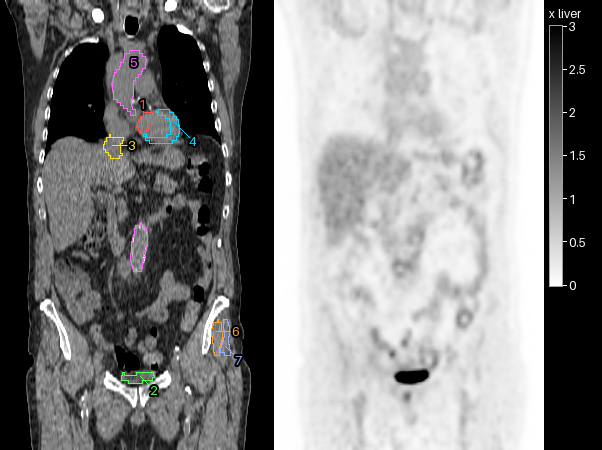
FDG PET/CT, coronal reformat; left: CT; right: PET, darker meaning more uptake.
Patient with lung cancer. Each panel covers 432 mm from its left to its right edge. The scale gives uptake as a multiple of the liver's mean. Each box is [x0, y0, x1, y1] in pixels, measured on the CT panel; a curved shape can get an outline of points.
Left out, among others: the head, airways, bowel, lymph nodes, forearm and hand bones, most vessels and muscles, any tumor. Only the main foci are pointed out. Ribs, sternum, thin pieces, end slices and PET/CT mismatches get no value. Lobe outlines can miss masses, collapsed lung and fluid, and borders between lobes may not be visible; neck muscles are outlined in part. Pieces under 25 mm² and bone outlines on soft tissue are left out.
The plane lies in the middle of the trunk.
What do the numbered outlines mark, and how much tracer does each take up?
1: left atrium, mean uptake 0.8 times the liver's
2: urinary bladder, peak above 3 times the liver's mean, the top of the scale
3: inferior vena cava, mean uptake 0.8 times the liver's
4: myocardium, mean uptake 0.4 times the liver's
5: aorta, mean uptake 0.8 times the liver's
6: left gluteus minimus, mean uptake 0.3 times the liver's
7: left gluteus medius
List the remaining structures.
Liver: [42, 137, 135, 249]; mean uptake on this slice 1.0 times the whole liver's mean
Left lower lobe: [184, 119, 219, 140]
Right lower lobe: outline 57,128 83,128 84,131 91,131 92,134 101,134 101,136 97,136 96,140 84,140 84,137 78,136 77,133 63,133 62,136 55,137 55,140 47,147 46,152 48,134 52,134
Right middle lobe: [48, 94, 103, 133]; mean uptake 0.2 times the liver's
Left upper lobe: [157, 28, 213, 130]; mean uptake 0.2 times the liver's
Right upper lobe: [53, 44, 107, 96]; mean uptake 0.2 times the liver's
Pancreas: [156, 172, 177, 193] and [117, 200, 126, 221]; mean uptake 0.8 times the liver's
Stomach: [142, 147, 183, 171]; mean uptake 0.8 times the liver's
Right thyroid lobe: [119, 16, 123, 30]
Right atrium: [103, 106, 130, 136]; mean uptake 0.7 times the liver's
Left ventricle: [146, 116, 169, 136]; mean uptake 0.8 times the liver's
Left iliac or femoral artery: [174, 347, 180, 358]
Right external iliac or femoral artery: [94, 353, 101, 361]
Left external iliac or femoral vein: [170, 353, 178, 371]
Right external iliac or femoral vein: [94, 359, 101, 374]
Portal and splenic vein: [91, 181, 111, 186] and [154, 184, 159, 190]
Pulmonary artery: [135, 75, 153, 96]; mean uptake 0.7 times the liver's
Right gluteus medius: [42, 331, 47, 349]
Right gluteus minimus: [47, 319, 58, 358]; mean uptake 0.4 times the liver's
Left iliopsoas: [181, 312, 212, 393]; mean uptake 0.3 times the liver's
Right iliopsoas: [62, 319, 91, 396]; mean uptake 0.5 times the liver's
Left ilium: outline 218,297 224,297 228,302 217,312 213,319 210,328 209,346 206,352 202,352 203,334 211,315 211,309; mean uptake 0.5 times the liver's
Left pubic bone: outline 164,372 169,375 169,383 166,386 159,386 158,390 154,390 145,400 144,405 141,405 139,387 146,387 156,378 161,378; mean uptake 0.5 times the liver's
Right ilium: outline 45,300 50,300 60,324 64,328 69,344 69,358 65,358 61,349 56,322 49,315 46,315 43,308 40,308 40,303 44,303; mean uptake 0.6 times the liver's
Right pubic bone: outline 106,372 109,372 124,387 132,387 132,390 136,391 135,405 132,405 123,393 119,393 118,390 111,390 110,386 106,386; mean uptake 0.8 times the liver's
Left clavicle: [165, 0, 175, 11]
Right clavicle: [92, 9, 102, 21]
Left humerus: [204, 0, 228, 11]; mean uptake 0.4 times the liver's
Right ribs: [83, 37, 96, 43] and [65, 47, 71, 55] and [53, 69, 58, 77] and [48, 87, 52, 99] and [45, 109, 49, 118] and [43, 128, 46, 140] and [40, 150, 43, 161] and [37, 178, 41, 193] and [39, 209, 44, 218]
Left ribs: [178, 25, 191, 33] and [198, 41, 203, 49] and [203, 62, 208, 71] and [208, 81, 213, 90] and [211, 103, 216, 111] and [215, 119, 220, 130] and [222, 144, 227, 155] and [226, 172, 230, 183] and [223, 206, 227, 218]